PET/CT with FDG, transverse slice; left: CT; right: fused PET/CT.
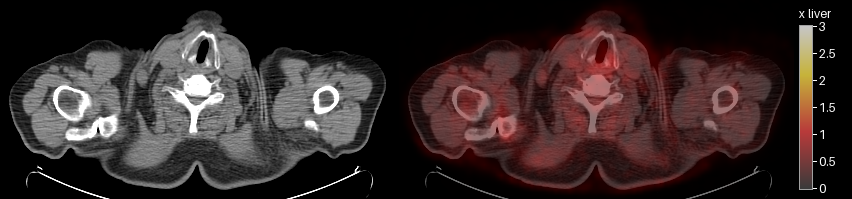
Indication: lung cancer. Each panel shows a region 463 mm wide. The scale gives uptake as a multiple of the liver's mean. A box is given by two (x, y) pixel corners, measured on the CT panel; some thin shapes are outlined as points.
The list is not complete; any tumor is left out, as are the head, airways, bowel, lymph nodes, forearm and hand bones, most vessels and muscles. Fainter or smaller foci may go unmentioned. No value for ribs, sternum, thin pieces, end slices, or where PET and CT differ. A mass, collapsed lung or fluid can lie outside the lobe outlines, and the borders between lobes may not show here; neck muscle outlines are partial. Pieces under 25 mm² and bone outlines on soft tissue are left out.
Level of the lower cervical spine.
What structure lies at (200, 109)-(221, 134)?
Left deep back muscles (part), mean uptake 0.5 times the liver's.
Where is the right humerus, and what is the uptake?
At (53, 85)-(90, 123); mean uptake 0.5 times the liver's.
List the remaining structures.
Left scapula: (307, 122)-(314, 125)
Right clavicle: (97, 116)-(115, 135)
Right scapula: (67, 121)-(97, 139)
Cervical vertebrae (parts of two levels): (181, 75)-(219, 94) and (184, 84)-(193, 94) and outline (165, 86) (183, 92) (194, 106) (200, 105) (216, 93) (221, 93) (223, 97) (205, 105) (199, 111) (195, 122) (196, 129) (190, 131) (192, 118) (189, 109) (170, 92) (163, 90)
Right deep back muscles (part): (165, 107)-(186, 132); mean uptake 0.6 times the liver's
Left humerus: (314, 85)-(338, 113); mean uptake 0.4 times the liver's